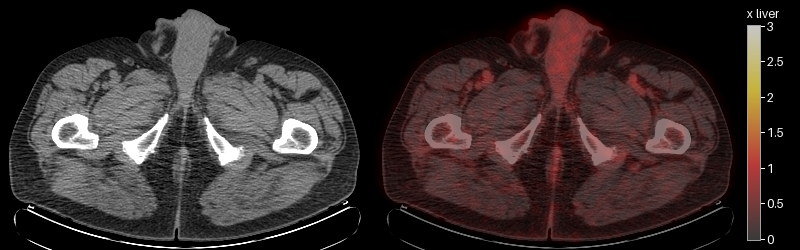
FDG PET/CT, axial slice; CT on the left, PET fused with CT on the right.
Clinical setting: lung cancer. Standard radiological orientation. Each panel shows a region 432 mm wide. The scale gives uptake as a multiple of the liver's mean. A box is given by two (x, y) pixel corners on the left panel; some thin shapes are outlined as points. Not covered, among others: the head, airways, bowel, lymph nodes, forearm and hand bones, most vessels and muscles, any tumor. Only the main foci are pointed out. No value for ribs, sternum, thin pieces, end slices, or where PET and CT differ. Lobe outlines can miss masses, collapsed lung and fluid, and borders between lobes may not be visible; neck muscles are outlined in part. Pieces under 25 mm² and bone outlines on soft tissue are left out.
The slice passes through the pelvis.
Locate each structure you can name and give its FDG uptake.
Left gluteus maximus, (202, 163)-(319, 222), mean uptake 0.2 times the liver's. Right gluteus maximus, (46, 158)-(154, 217), mean uptake 0.2 times the liver's. The left ischium is at outline (205, 118) (233, 148) (239, 149) (240, 154) (235, 159) (221, 164) (209, 140), mean uptake 0.4 times the liver's. Right inferior pubic (ischiopubic) ramus and ischium outline (165, 115) (166, 121) (152, 152) (141, 162) (136, 162) (125, 150) (123, 143) (147, 132): mean uptake 0.3 times the liver's. The left femur is at (273, 118)-(317, 153), mean uptake 0.3 times the liver's. Right femur (51, 114)-(97, 149): mean uptake 0.4 times the liver's.